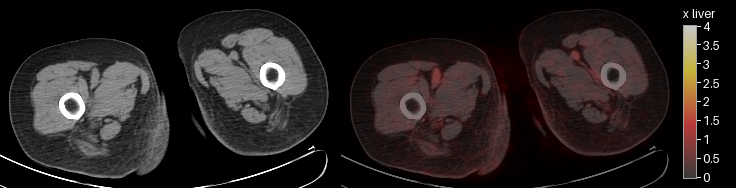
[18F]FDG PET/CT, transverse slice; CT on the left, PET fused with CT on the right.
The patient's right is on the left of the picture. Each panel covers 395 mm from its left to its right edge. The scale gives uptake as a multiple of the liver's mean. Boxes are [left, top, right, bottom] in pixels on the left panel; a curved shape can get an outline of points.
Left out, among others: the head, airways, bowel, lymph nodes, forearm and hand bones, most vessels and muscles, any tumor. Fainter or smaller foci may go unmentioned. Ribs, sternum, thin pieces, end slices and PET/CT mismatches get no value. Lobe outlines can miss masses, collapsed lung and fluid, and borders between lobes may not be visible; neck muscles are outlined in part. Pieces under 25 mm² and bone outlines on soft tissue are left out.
Level of the upper thighs, below the pelvic bones.
On this slice:
- Right gluteus maximus: [77, 137, 97, 152]
- Left femur: [260, 62, 284, 89]; mean uptake 0.1 times the liver's
- Right femur: [59, 92, 84, 119]; mean uptake 0.2 times the liver's